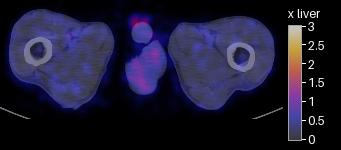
FDG PET/CT, transverse slice; PET fused with CT.
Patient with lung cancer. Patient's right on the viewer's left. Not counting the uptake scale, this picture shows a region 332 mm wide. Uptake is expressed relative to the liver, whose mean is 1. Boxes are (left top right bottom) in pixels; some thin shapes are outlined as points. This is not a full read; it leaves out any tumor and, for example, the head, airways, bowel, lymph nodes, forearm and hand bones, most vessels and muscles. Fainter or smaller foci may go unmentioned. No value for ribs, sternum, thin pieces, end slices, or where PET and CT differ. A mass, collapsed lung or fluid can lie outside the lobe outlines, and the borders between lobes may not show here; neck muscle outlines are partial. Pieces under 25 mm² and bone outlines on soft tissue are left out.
Upper thighs.
Left gluteus maximus at (220 83 234 97). Left femur, (227 42 254 71), mean uptake 0.3 times the liver's. Right femur (24 37 51 66): mean uptake 0.2 times the liver's.